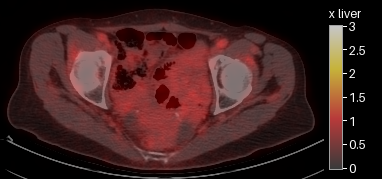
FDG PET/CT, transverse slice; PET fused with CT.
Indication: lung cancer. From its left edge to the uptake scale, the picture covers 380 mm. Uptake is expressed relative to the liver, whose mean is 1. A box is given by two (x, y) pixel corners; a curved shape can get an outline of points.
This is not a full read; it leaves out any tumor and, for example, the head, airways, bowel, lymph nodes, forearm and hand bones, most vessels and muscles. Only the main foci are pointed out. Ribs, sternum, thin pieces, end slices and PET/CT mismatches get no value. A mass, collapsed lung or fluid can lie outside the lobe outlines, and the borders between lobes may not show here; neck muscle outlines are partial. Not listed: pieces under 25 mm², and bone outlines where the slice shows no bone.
The slice passes through the pelvis.
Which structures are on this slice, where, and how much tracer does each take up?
Structures:
- Left external iliac or femoral artery: (218, 39)-(227, 48)
- Right external iliac or femoral artery: (98, 34)-(106, 41)
- Left external iliac or femoral vein: (210, 45)-(219, 55)
- Right external iliac or femoral vein: (104, 41)-(111, 50)
- Left gluteus maximus: outline (279, 100) (282, 103) (276, 113) (251, 131) (203, 153) (193, 156) (184, 154) (185, 148) (207, 130) (258, 106); about 0.3 x liver
- Right gluteus maximus: outline (42, 93) (63, 99) (118, 134) (133, 148) (135, 157) (130, 158) (103, 146) (58, 121) (45, 108); about 0.3 x liver
- Left gluteus medius: (263, 60)-(291, 102); about 0.3 x liver
- Right gluteus medius: (30, 43)-(58, 94); about 0.3 x liver
- Left gluteus minimus: (251, 56)-(272, 96)
- Right gluteus minimus: outline (58, 48) (75, 90) (74, 93) (62, 83) (55, 70) (54, 55)
- Left iliopsoas muscle: (222, 39)-(253, 57); about 0.3 x liver
- Right iliopsoas muscle: (68, 29)-(103, 50); about 0.4 x liver
- Left iliac bone and acetabulum: (209, 55)-(250, 113); about 0.2 x liver
- Right iliac bone and acetabulum: (71, 50)-(111, 108); about 0.3 x liver
- Coccyx or lowest sacrum: outline (136, 147) (143, 151) (154, 153) (177, 153) (174, 156) (169, 156) (166, 161) (162, 159) (146, 159) (135, 149)
- Left femur: (221, 63)-(251, 92); about 0.1 x liver
- Right femur: (76, 62)-(96, 83)